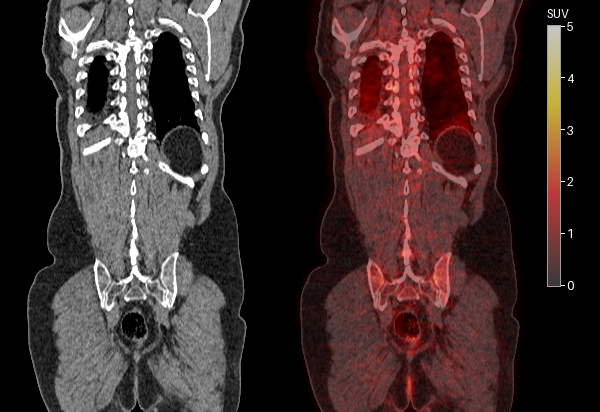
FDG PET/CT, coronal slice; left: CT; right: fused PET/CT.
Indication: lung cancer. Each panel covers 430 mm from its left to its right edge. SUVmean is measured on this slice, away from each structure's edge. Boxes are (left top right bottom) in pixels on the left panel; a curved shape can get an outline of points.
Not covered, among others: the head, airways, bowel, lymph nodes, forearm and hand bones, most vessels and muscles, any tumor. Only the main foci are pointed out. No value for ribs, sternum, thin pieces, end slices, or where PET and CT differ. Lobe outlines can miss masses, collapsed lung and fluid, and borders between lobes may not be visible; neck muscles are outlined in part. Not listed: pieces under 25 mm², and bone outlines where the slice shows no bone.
The plane lies in the back part of the trunk.
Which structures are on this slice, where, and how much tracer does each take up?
Lower lobe of the left lung, (149 36 198 139), mean SUV 0.8. The lower lobe of the right lung is at (85 56 108 115). Upper lobe of the left lung: (160 32 178 46). Left paraspinal muscles (136 161 184 274) and (134 0 155 35): mean SUV 0.7. Right paraspinal muscles, (77 144 130 278) and (106 2 126 42), mean SUV 0.7. Left gluteus maximus, (152 277 224 411), mean SUV 0.5. Right gluteus maximus (56 266 123 411): mean SUV 0.6. Left gluteus medius, (178 257 195 289), mean SUV 0.6. Left iliac bone (160 251 177 306): mean SUV 1.6. Right iliac bone, (94 258 109 299), mean SUV 1.4. Sacrum outline 132,266 136,266 137,271 141,275 149,277 150,281 158,279 159,286 164,290 165,306 154,295 146,291 145,283 133,272 122,291 119,291 112,298 112,306 109,310 103,306 106,292 113,281 118,283 119,279 126,279 131,272 and (124 288 145 301): mean SUV 1.1. Left scapula, outline 213,0 220,1 216,10 206,21 209,32 209,72 207,80 206,26 200,16 194,16 190,12 188,14 188,7 193,13 204,13, mean SUV 0.9. Right scapula outline 92,17 93,20 90,21 86,33 76,43 75,57 72,57 70,43 59,33 60,19 67,26 67,29 75,34 76,32 81,32: mean SUV 0.9. Vertebrae (parts of 18 levels), (127 0 133 3) and (129 7 131 14) and (129 19 133 25) and (129 30 133 36) and (145 30 150 38) and (126 37 142 46) and (111 41 128 57) and (134 45 144 53) and (135 54 139 63) and (115 56 125 66) and (120 66 125 78) and (136 69 138 78) and (120 82 125 91) and (136 84 139 93) and (118 97 125 117) and (137 99 140 108) and (111 112 128 136) and (137 114 144 126) and (140 129 142 134) and (127 135 145 156) and (115 139 122 143) and (143 152 147 160) and (129 161 137 173) and (143 169 147 173) and (131 180 134 194) and (131 199 134 216) and (131 219 136 237) and (129 240 137 254) and (129 253 135 263), mean SUV 1.3. Right ribs: (88 39 109 50) and (106 52 115 59) and (79 56 91 65) and (110 67 118 74) and (77 73 86 81) and (113 81 119 89) and (76 90 82 98) and (112 97 119 104) and (76 107 81 117) and (105 114 116 124) and (77 124 87 136) and (85 139 109 153). The left ribs are at (160 19 180 31) and (152 28 160 35) and (180 39 189 48) and (145 41 151 48) and (187 54 193 61) and (142 54 147 63) and (187 66 194 74) and (140 66 145 76) and (188 79 196 87) and (141 81 145 91) and (192 92 197 100) and (142 97 146 106) and (195 110 200 119) and (143 112 150 121) and (202 133 206 141) and (147 133 154 138) and (159 161 171 171) and (202 163 206 173) and (174 172 192 186).